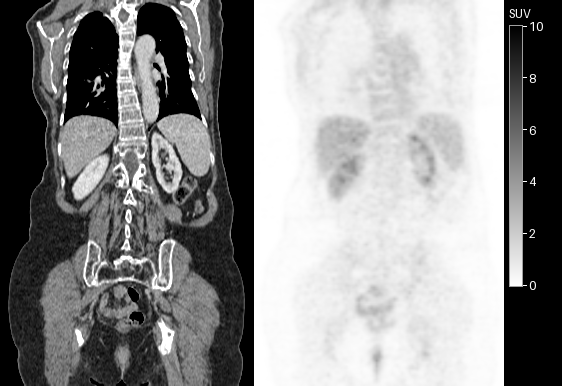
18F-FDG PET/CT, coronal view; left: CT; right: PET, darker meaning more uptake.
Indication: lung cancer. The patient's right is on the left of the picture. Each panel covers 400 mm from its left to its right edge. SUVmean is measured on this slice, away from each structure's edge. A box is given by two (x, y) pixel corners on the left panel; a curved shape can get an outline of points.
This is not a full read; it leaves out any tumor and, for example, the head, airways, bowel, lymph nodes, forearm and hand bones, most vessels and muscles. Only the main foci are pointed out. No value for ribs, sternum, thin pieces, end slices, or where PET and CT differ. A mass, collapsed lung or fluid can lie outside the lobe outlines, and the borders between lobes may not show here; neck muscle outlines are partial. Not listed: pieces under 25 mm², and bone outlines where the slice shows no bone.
The plane lies in the back part of the trunk.
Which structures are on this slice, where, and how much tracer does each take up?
Left kidney, (151, 133)-(181, 194), SUVmean about 2.4, similar to the liver. Right kidney, (71, 154)-(108, 199), SUVmean about 3.3, above the liver. Liver, (61, 116)-(115, 179), SUVmean about 2.6. The left lower lobe is at (156, 71)-(200, 119), SUVmean about 0.8, well below the liver. Right lower lobe (64, 51)-(117, 121): SUVmean about 0.7, well below the liver. The left upper lobe is at (137, 4)-(190, 83), SUVmean about 0.6, well below the liver. Right upper lobe, (68, 11)-(117, 70), SUVmean about 0.6, well below the liver. Spleen (158, 114)-(209, 177): SUVmean about 2.0, below the liver. Aorta, (134, 36)-(159, 123), SUVmean about 1.9, below the liver. Pulmonary artery at (155, 54)-(163, 65). Left deep back muscles (132, 197)-(162, 248): SUVmean about 0.7. The right deep back muscles are at (89, 191)-(122, 256) and (100, 0)-(115, 6), SUVmean about 0.7. Left gluteus maximus, (174, 274)-(217, 385), SUVmean about 0.6. Right gluteus maximus, (43, 260)-(80, 381), SUVmean about 0.6. Left gluteus medius (172, 244)-(192, 288): SUVmean about 0.7. Right gluteus medius (73, 244)-(85, 271): SUVmean about 0.7. Left ilium, (155, 238)-(174, 289), SUVmean about 1.2. The left hip bone is at (158, 319)-(173, 355), SUVmean about 0.9. Right ilium, (83, 240)-(99, 286), SUVmean about 1.1. Right ischium: (75, 328)-(83, 346). Sacrum, (95, 255)-(155, 288), SUVmean about 0.8. Left scapula, outline (180, 0) (182, 0) (185, 4) (188, 4) (191, 0) (198, 0) (198, 3) (196, 4) (195, 7) (195, 14) (198, 22) (198, 29) (199, 30) (199, 38) (200, 39) (199, 41) (199, 50) (201, 51) (201, 53) (203, 56) (203, 78) (202, 80) (200, 80) (199, 78) (200, 71) (202, 70) (203, 62) (202, 61) (202, 56) (199, 51) (199, 34) (197, 31) (196, 19) (191, 9) (188, 6) (180, 5), SUVmean about 1.2. Right scapula: outline (62, 28) (63, 28) (63, 31) (60, 34) (60, 36) (58, 38) (54, 38) (53, 39) (50, 51) (50, 59) (52, 62) (51, 80) (55, 88) (55, 91) (53, 91) (51, 83) (51, 75) (50, 74) (51, 64) (49, 57) (51, 45) (50, 44) (50, 39) (48, 37) (57, 36) and (37, 22)-(45, 36). The vertebrae (parts of 17 levels) are at (116, 0)-(126, 5) and (123, 0)-(141, 10) and (109, 6)-(119, 14) and (111, 13)-(134, 31) and (119, 30)-(135, 44) and (120, 43)-(132, 55) and (120, 56)-(129, 65) and (117, 67)-(130, 78) and (117, 81)-(133, 93) and (118, 94)-(138, 108) and (119, 107)-(141, 123) and (119, 124)-(145, 140) and (117, 142)-(145, 158) and (113, 163)-(127, 188) and (132, 165)-(144, 188) and (116, 180)-(120, 186) and (139, 180)-(152, 194) and (123, 189)-(136, 205) and (125, 208)-(130, 222) and (125, 225)-(129, 237) and (121, 240)-(129, 250), SUVmean about 1.7. Right ribs at (74, 13)-(85, 21) and (106, 17)-(110, 18) and (67, 28)-(74, 36) and (64, 43)-(69, 53) and (62, 60)-(67, 68) and (64, 77)-(66, 85) and (62, 94)-(65, 102) and (60, 114)-(63, 125) and (58, 144)-(60, 155) and (114, 146)-(116, 151) and (61, 178)-(63, 186). Left ribs: (172, 7)-(181, 16) and (134, 11)-(136, 18) and (180, 21)-(186, 29) and (185, 37)-(190, 46) and (187, 52)-(192, 63) and (189, 69)-(193, 80) and (191, 88)-(196, 100) and (201, 116)-(206, 126) and (210, 154)-(213, 164).
On PET there is increased uptake at (158, 137)-(161, 140) and (172, 178)-(173, 181), in or next to the left kidney (brightest of these: peak SUV 4.5 in this picture). Increased uptake in or close to the right kidney lies at (86, 178)-(89, 181), (89, 163)-(93, 166) and (95, 161)-(100, 171); highest among them: peak SUV 4.3 in this picture.